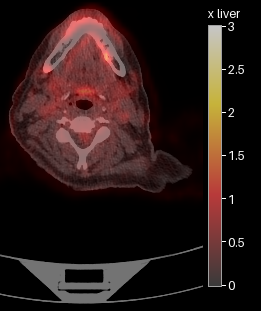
[18F]FDG PET/CT, axial view; PET fused with CT.
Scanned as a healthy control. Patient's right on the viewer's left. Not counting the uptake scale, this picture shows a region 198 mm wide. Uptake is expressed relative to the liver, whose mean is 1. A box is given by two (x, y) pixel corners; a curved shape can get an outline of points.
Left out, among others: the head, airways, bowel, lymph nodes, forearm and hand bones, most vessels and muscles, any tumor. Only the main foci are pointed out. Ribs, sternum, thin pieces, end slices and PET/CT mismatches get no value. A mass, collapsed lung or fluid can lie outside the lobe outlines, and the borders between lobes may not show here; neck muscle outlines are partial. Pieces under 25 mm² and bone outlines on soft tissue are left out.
Level of the middle cervical spine.
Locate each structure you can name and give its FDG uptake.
| Structure | Location |
|---|---|
| left deep back muscles (part) | (91, 147)-(108, 166) |
| cervical vertebrae (parts of two levels) | (59, 116)-(93, 131) and outline (102, 127) (108, 130) (107, 137) (97, 141) (88, 150) (84, 159) (85, 168) (82, 165) (77, 168) (79, 153) (70, 141) (60, 141) (57, 132) (64, 129) (73, 143) (82, 150) (88, 148) |